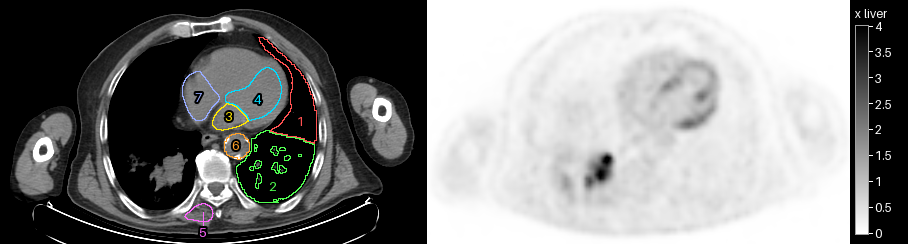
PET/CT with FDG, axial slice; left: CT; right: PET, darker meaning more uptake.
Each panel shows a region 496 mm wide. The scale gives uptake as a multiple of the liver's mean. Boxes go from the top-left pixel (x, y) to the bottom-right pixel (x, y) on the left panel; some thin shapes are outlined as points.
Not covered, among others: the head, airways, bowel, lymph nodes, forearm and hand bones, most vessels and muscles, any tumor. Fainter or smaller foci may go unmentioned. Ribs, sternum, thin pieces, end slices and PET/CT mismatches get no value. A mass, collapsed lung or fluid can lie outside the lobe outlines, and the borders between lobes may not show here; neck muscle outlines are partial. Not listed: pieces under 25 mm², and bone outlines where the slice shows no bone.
The slice passes through the chest.
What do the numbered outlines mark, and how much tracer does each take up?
1: left upper lobe, mean uptake 0.3 times the liver's
2: left lower lobe, mean uptake 0.4 times the liver's
3: left atrium, mean uptake 0.8 times the liver's
4: left ventricle, mean uptake 0.9 times the liver's
5: right deep back muscles, mean uptake 0.4 times the liver's
6: aorta, mean uptake 0.7 times the liver's
7: right atrium, mean uptake 0.8 times the liver's
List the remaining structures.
Right lower lobe: (110, 117) to (202, 208); mean uptake 0.5 times the liver's
Right middle lobe: (108, 34) to (214, 136); mean uptake 0.2 times the liver's
Myocardium: outline (265, 60) (276, 63) (283, 70) (288, 84) (288, 96) (284, 108) (275, 119) (267, 124) (254, 126) (249, 121) (266, 116) (281, 98) (282, 85) (277, 72) (265, 66) (244, 87) (225, 94) (224, 91) (249, 68); peak uptake 2.4 times the liver's mean
Right ventricle: (200, 47) to (264, 93); mean uptake 0.7 times the liver's
Left deep back muscles: (223, 203) to (253, 220); mean uptake 0.3 times the liver's
Left humerus: (373, 99) to (390, 121)
Right humerus: (33, 137) to (53, 161); mean uptake 0.2 times the liver's
Sternum: (190, 19) to (225, 35)
Vertebrae (parts of three levels): outline (205, 151) (214, 151) (217, 154) (225, 156) (228, 170) (224, 160) (214, 154) (201, 161) (202, 171) (200, 172) (197, 164) (197, 157) and (217, 178) to (227, 182) and (201, 181) to (210, 195) and (221, 185) to (231, 194) and (204, 194) to (231, 205) and (216, 210) to (220, 216)
Right ribs: (108, 67) to (124, 94) and (100, 118) to (106, 142) and (104, 157) to (114, 185) and outline (196, 181) (199, 182) (200, 189) (191, 205) (184, 211) (175, 210) (190, 195) and (121, 196) to (149, 218)
Left ribs: (308, 77) to (320, 104) and (319, 121) to (325, 143) and (312, 155) to (322, 178) and (231, 180) to (253, 206) and (275, 196) to (300, 211)
Focal uptake in the right lung field, in or next to the right lower lobe, at (157, 152) to (186, 190): peak above 4 times the liver's mean, the top of the scale. A focus of increased uptake lies in the right lung field, in or next to the right lower lobe, at (137, 177) to (142, 187); peak uptake 1.5 times the liver's mean.